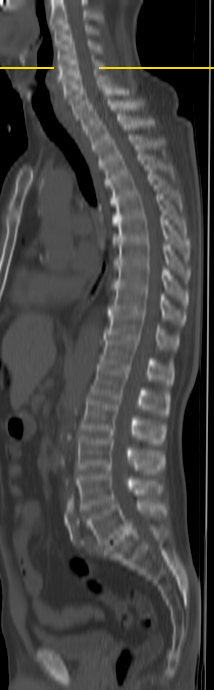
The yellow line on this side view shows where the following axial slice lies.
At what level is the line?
The line crosses the C5 vertebral body.
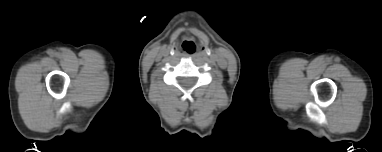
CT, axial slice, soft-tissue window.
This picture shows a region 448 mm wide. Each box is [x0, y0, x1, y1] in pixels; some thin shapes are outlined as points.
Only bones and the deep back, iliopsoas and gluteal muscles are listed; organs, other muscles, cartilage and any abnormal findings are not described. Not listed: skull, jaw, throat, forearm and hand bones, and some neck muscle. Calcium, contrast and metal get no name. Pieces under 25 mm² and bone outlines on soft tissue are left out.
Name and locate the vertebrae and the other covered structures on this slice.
| Structure | Location |
|---|---|
| C5 vertebra | outline 182,59 189,59 196,67 206,64 209,68 197,69 200,74 208,75 210,81 194,88 189,94 191,100 187,97 182,99 184,93 164,80 166,71 162,68 166,64 175,67 |
| left humerus | [311, 78, 336, 107] |
| right humerus | [46, 70, 68, 98] |
| left scapula | [307, 103, 324, 121] |
| right scapula | [62, 104, 67, 110] |